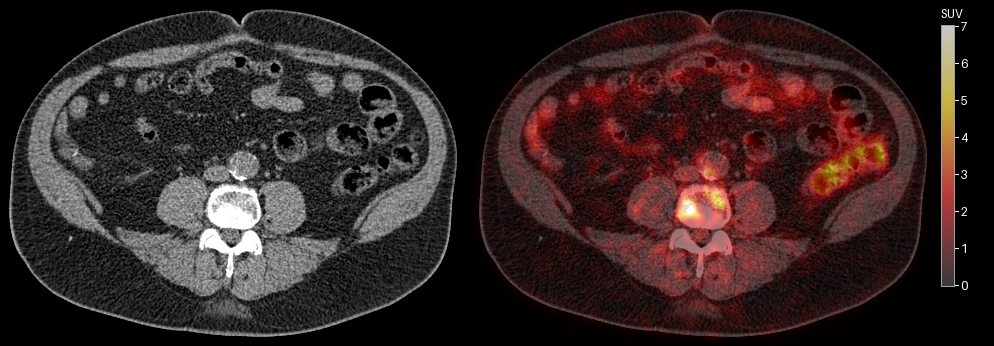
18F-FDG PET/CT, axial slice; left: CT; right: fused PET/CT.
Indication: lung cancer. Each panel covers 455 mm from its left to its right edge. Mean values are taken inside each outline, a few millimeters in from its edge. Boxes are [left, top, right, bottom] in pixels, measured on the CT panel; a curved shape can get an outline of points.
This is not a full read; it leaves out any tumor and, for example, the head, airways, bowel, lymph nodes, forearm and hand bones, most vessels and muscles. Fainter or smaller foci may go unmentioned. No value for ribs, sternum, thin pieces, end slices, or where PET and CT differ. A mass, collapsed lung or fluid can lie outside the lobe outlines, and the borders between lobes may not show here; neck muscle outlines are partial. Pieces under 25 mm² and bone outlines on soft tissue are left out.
The slice passes through the abdomen.
Outlined structures:
- Aorta: [230, 151, 258, 178]; SUVmean about 2.0
- Inferior vena cava: [205, 165, 227, 181]; SUVmean about 1.7
- Left deep back muscles: [236, 246, 314, 298]; SUVmean about 1.1
- Right deep back muscles: [151, 243, 221, 292]; SUVmean about 1.1
- Left psoas: [264, 182, 303, 230]; SUVmean about 1.2
- Right psoas: [161, 177, 206, 225]; SUVmean about 1.1
- Vertebrae (parts of two levels): [207, 185, 260, 228] and [199, 229, 215, 247] and [245, 231, 260, 253] and outline 213,236 217,236 228,248 234,248 244,237 249,237 257,253 251,250 233,253 232,272 228,276 228,254 205,245; SUVmean about 1.7 outside the foci
Focal uptake in the spine, at [207, 199, 228, 216]: peak over SUV 7, where the scale ends. There is a focus of increased uptake in the spine (peak SUV 5.6 in this picture), at [241, 192, 254, 207].
There is increased uptake outside the named organs at [352, 162, 367, 182], [406, 144, 412, 161], [371, 155, 378, 166] and [386, 146, 392, 156] (brightest of these: peak SUV 5.3 in this picture).